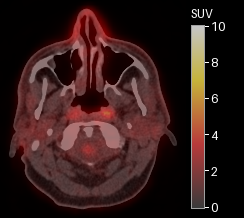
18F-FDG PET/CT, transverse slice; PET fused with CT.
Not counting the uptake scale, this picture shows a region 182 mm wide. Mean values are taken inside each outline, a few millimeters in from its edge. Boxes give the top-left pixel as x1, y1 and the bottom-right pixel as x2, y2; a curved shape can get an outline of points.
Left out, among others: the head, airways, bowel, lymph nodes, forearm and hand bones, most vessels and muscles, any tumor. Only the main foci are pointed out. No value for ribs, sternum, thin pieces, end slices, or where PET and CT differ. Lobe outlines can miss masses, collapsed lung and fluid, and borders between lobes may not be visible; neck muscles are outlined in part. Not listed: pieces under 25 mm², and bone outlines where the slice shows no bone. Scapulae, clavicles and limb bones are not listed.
Level of the upper cervical spine.
Outlined structures:
- Cervical vertebrae (parts of two levels): x1=86 y1=121 x2=123 y2=147 and x1=64 y1=123 x2=80 y2=136 and x1=84 y1=128 x2=92 y2=134 and x1=61 y1=140 x2=71 y2=150
A focus of increased uptake lies at the level of the upper neck, left of the midline, in front of the spine, at x1=99 y1=109 x2=112 y2=117; SUV up to 4.7 here. There is a focus of increased uptake at the level of the upper neck, over 4 cm in front of the spine (SUV up to 3.6 here), at x1=71 y1=20 x2=81 y2=38. There is a focus of increased uptake at the level of the upper neck, over 4 cm in front of the spine (SUV up to 3.5 here), at x1=100 y1=23 x2=107 y2=37. A focus of increased uptake lies at the level of the upper neck, right of the midline, in front of the spine, at x1=70 y1=109 x2=79 y2=117; SUV up to 3.4 here.